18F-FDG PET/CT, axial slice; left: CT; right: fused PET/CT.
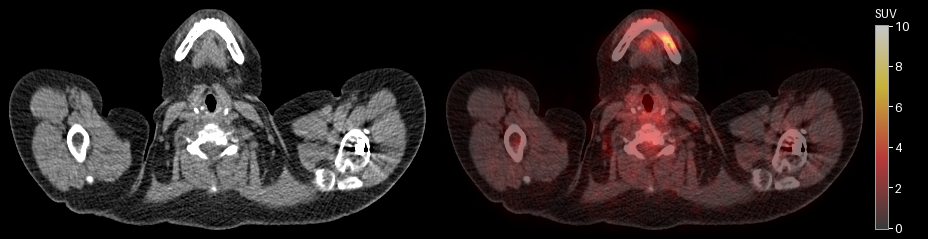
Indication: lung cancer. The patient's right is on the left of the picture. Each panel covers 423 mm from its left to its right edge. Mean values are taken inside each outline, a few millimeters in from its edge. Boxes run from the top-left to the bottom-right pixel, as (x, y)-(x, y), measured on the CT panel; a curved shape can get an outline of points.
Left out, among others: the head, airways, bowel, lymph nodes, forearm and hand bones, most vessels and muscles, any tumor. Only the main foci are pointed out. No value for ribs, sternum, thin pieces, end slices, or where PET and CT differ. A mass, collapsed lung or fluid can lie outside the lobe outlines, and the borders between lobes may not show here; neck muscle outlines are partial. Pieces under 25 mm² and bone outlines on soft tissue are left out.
Level of the lower cervical spine.
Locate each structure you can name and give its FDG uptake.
| Structure | Location | Uptake |
|---|---|---|
| left deep back muscles (part) | (219, 158)-(242, 185) | SUVmean about 1.1 |
| right deep back muscles (part) | (182, 158)-(206, 182) | SUVmean about 1.5 |
| left clavicle | (316, 170)-(334, 187) | - |
| left humerus | (335, 128)-(369, 171) | SUVmean about 1.2 |
| right humerus | (67, 123)-(88, 161) | SUVmean about 1.5 |
| left scapula | (336, 170)-(360, 188) | - |
| cervical vertebrae (parts of three levels) | (205, 125)-(216, 128) and (187, 129)-(230, 157) and (222, 145)-(236, 154) | - |
There is a focus of increased uptake at the level of the lower neck, over 4 cm in front of the spine (peak SUV 6.4 in this picture), at (205, 32)-(239, 50). A focus of increased uptake lies at the level of the lower neck, near the midline, in front of the spine, at (216, 112)-(224, 121); peak SUV 4.0 in this picture. There is a focus of increased uptake at the level of the lower neck, near the midline, in front of the spine (peak SUV 3.8 in this picture), at (203, 112)-(213, 120). Focal uptake at the level of the lower neck, over 4 cm in front of the spine, near the midline, at (206, 19)-(214, 22): peak SUV 3.7 in this picture. Focal uptake at the level of the lower neck, near the midline, next to the spine, at (209, 142)-(217, 146): peak SUV 3.6 in this picture. At the edge of a vertebra, degenerative change or muscle can take up FDG; infection, inflammation or a tumor can look the same.